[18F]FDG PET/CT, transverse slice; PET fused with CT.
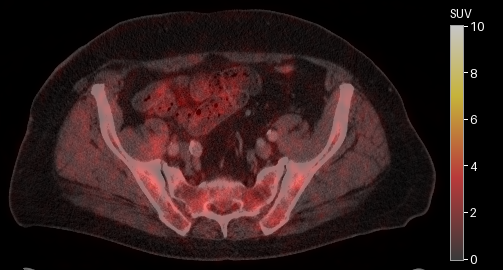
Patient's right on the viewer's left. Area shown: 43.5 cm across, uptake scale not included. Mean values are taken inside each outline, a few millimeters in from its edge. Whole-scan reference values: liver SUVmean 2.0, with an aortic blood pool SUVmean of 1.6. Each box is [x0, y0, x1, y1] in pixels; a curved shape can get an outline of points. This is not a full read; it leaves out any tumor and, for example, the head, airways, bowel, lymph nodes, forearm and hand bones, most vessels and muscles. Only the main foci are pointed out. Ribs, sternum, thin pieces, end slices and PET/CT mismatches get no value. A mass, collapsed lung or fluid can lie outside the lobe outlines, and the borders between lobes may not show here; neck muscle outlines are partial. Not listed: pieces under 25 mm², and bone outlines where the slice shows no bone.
Pelvis.
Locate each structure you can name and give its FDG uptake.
Outlined structures:
Left iliac artery: [267, 131, 277, 140]
Right iliac artery: [168, 143, 178, 154]
Left iliac vein: [256, 143, 272, 157]
Right iliac vein: [181, 145, 189, 157]
Left deep back muscles: [230, 220, 257, 239]; SUVmean 0.8
Right deep back muscles: [193, 220, 218, 239]; SUVmean 1.1
Left gluteus maximus: outline 356,194 363,194 363,199 347,213 304,230 290,230 290,226 305,215; SUVmean 0.6
Right gluteus maximus: outline 74,188 89,189 140,209 160,223 164,233 153,234 74,204 68,197 68,192; SUVmean 0.7
Left gluteus medius: outline 365,109 374,112 383,132 386,146 384,164 361,184 310,207 299,207 299,200 308,186 355,147; SUVmean 0.9
Right gluteus medius: outline 73,111 83,115 92,147 140,189 146,200 144,204 98,185 71,179 59,171 56,165 57,138 62,123; SUVmean 1.1
Left gluteus minimus: outline 353,98 357,98 360,103 357,133 352,144 340,156 328,160 338,150 347,133 348,111; SUVmean 0.7
Right gluteus minimus: outline 88,101 95,108 101,136 124,168 117,167 105,157 91,140 84,119; SUVmean 1.2
Left iliopsoas: [274, 89, 340, 160]; SUVmean 1.1
Right iliopsoas: [111, 105, 167, 159]; SUVmean 1.6
Left ilium: outline 344,83 352,86 352,94 341,144 310,177 290,209 287,221 272,233 265,234 259,222 267,216 281,191 282,178 287,171 285,163 290,160 301,163 322,150 335,127 341,107 339,86; SUVmean 2.1
Right ilium: outline 94,85 104,86 113,127 123,147 141,161 158,160 167,196 173,207 190,223 186,233 178,233 162,221 133,172 107,144 101,130 97,101 91,93; SUVmean 2.0
Sacrum: [164, 163, 283, 233]; SUVmean 2.4